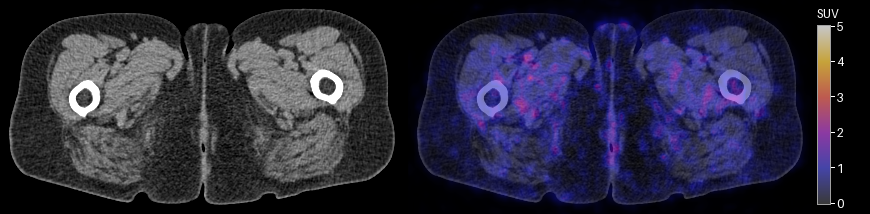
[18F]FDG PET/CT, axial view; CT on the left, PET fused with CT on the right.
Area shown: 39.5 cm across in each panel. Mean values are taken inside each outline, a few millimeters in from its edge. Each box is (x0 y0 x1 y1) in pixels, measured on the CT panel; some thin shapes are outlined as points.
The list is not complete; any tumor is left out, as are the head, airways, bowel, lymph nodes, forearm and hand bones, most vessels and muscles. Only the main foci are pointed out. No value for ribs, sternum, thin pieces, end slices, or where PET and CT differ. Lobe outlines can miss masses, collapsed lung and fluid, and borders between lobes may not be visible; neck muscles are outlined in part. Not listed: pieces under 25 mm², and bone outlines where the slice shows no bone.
Upper thighs.
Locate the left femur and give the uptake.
At (310 69 343 103); SUVmean about 1.1.
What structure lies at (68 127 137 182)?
Right gluteus maximus, SUVmean about 0.5.
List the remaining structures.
Right femur: (69 80 99 115); SUVmean about 0.9
Left gluteus maximus: (269 116 341 177); SUVmean about 0.6